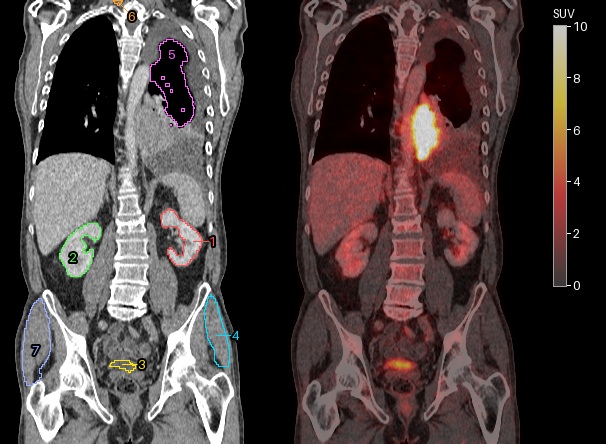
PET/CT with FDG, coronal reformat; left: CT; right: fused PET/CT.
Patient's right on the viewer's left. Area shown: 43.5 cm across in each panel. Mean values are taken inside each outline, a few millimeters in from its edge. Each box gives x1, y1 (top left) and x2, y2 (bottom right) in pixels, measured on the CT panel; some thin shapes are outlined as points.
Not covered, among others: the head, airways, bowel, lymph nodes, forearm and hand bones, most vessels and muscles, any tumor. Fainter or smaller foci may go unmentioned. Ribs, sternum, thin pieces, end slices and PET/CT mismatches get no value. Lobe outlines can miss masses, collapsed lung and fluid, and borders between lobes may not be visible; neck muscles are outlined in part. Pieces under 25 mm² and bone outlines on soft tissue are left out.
The plane lies in the back part of the trunk.
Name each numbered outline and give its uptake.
1: left kidney, SUVmean 2.0, similar to the liver
2: right kidney, SUVmean 2.5, above the liver
3: urinary bladder, peak SUV 6.6 in this picture
4: left gluteus medius, SUVmean 0.4
5: left upper lobe, SUVmean 0.8, below the liver
6: right deep back muscles
7: right gluteus medius, SUVmean 0.4
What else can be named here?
Right adrenal gland: x1=100 y1=184 x2=108 y2=205
Liver: x1=33 y1=152 x2=108 y2=254; SUVmean 1.8
Left lower lobe: x1=148 y1=82 x2=164 y2=98 and x1=162 y1=101 x2=166 y2=108
Right lower lobe: x1=36 y1=75 x2=117 y2=162; SUVmean 0.4, well below the liver
Right upper lobe: x1=54 y1=17 x2=118 y2=81; SUVmean 0.3, well below the liver
Spleen: x1=162 y1=170 x2=204 y2=226; SUVmean 1.9, similar to the liver
Aorta: x1=124 y1=66 x2=149 y2=168; SUVmean 1.7 away from the focus, similar to the liver
Left iliac vein: x1=142 y1=317 x2=158 y2=342; SUVmean 1.4, below the liver
Left gluteus minimus: x1=189 y1=315 x2=211 y2=370; SUVmean 0.4
Right gluteus minimus: outline 51,322 56,322 56,325 60,328 65,341 66,353 64,361 55,376 40,381 40,378 45,376 54,362 54,335; SUVmean 0.4
Left iliopsoas: x1=149 y1=232 x2=196 y2=332; SUVmean 0.5
Left psoas: x1=147 y1=223 x2=152 y2=229
Right psoas: x1=83 y1=225 x2=113 y2=314; SUVmean 0.5
Right iliopsoas: x1=57 y1=303 x2=86 y2=332; SUVmean 0.5
Left ilium, acetabulum and ischium: outline 202,283 207,283 210,289 203,306 196,313 189,332 188,347 194,362 177,369 174,377 180,384 179,391 169,394 159,411 149,421 148,412 150,407 159,400 161,392 167,359 167,337 169,333 178,330 192,312; SUVmean 0.8
Right ilium, acetabulum and ischium: outline 46,289 52,294 53,304 56,307 58,316 73,332 82,335 85,341 86,362 93,380 94,391 100,406 110,414 111,422 101,419 101,416 94,408 90,407 84,398 76,394 75,390 79,385 79,378 75,374 62,374 61,365 65,361 67,353 66,341 57,318 51,314 42,297 42,292; SUVmean 0.9
Sacrum: x1=108 y1=305 x2=143 y2=319; SUVmean 1.9
Left clavicle: x1=192 y1=0 x2=204 y2=5
Right clavicle: x1=51 y1=0 x2=69 y2=10
Left femur: x1=172 y1=362 x2=232 y2=443; SUVmean 0.3
Right femur: x1=26 y1=371 x2=81 y2=441; SUVmean 0.3
Left scapula: outline 202,2 205,6 214,6 218,11 217,46 225,75 224,87 228,103 228,110 224,115 220,110 221,77 215,37 210,28 203,21 196,18 194,12 194,6 198,6 and x1=225 y1=0 x2=239 y2=8; SUVmean 0.6
Right scapula: outline 61,7 63,7 66,13 65,15 65,18 64,19 64,21 62,25 59,25 58,27 57,27 56,29 54,30 54,31 51,31 50,32 49,35 48,35 46,37 42,45 42,51 41,52 41,61 40,62 40,65 39,66 39,80 38,81 38,85 36,88 36,104 35,105 35,111 34,113 32,113 31,111 32,110 32,105 33,104 33,101 34,100 34,97 35,96 35,90 37,87 37,82 39,78 39,64 40,63 40,51 41,50 41,47 42,46 42,39 43,38 43,34 42,33 42,30 41,29 41,22 44,21 45,22 47,22 48,24 51,24 54,20 54,19 56,18 56,15 57,13 59,12 59,9 60,9 and x1=29 y1=0 x2=41 y2=16; SUVmean 0.5
Vertebrae (parts of 12 levels): x1=123 y1=2 x2=144 y2=12 and x1=110 y1=6 x2=127 y2=21 and x1=138 y1=9 x2=152 y2=20 and x1=120 y1=21 x2=141 y2=42 and x1=120 y1=43 x2=140 y2=59 and x1=120 y1=58 x2=137 y2=74 and x1=122 y1=73 x2=130 y2=87 and x1=120 y1=174 x2=133 y2=192 and x1=118 y1=195 x2=140 y2=214 and x1=116 y1=215 x2=144 y2=233 and x1=114 y1=238 x2=147 y2=258 and x1=112 y1=262 x2=148 y2=284 and x1=108 y1=285 x2=145 y2=306; SUVmean 1.9
Right ribs: outline 101,7 108,7 107,12 94,14 93,16 89,16 85,20 76,23 85,13 94,11 95,9 100,9 and x1=113 y1=24 x2=118 y2=29 and x1=59 y1=34 x2=68 y2=44 and x1=117 y1=39 x2=120 y2=46 and x1=49 y1=56 x2=56 y2=65 and x1=45 y1=71 x2=51 y2=81 and x1=42 y1=86 x2=49 y2=95 and x1=40 y1=101 x2=46 y2=110 and x1=39 y1=120 x2=42 y2=132 and x1=32 y1=148 x2=37 y2=162 and x1=29 y1=185 x2=32 y2=199 and x1=28 y1=225 x2=32 y2=233
Left ribs: x1=153 y1=11 x2=162 y2=18 and x1=182 y1=26 x2=192 y2=38 and x1=143 y1=26 x2=146 y2=31 and x1=197 y1=51 x2=204 y2=61 and x1=202 y1=69 x2=208 y2=78 and x1=204 y1=86 x2=210 y2=96 and x1=207 y1=107 x2=212 y2=115 and x1=206 y1=122 x2=212 y2=132 and x1=205 y1=142 x2=210 y2=153 and x1=207 y1=165 x2=211 y2=177 and x1=209 y1=191 x2=212 y2=201 and x1=209 y1=223 x2=211 y2=229
Increased uptake in the chest, left of the midline, next to the aorta covers x1=130 y1=94 x2=170 y2=160 (peak above SUV 10, the top of the scale). A focus of increased uptake lies at the edge of the aorta, at x1=123 y1=126 x2=128 y2=130; peak SUV 4.6 in this picture. Focal uptake in the chest, near the midline, next to the aorta, at x1=120 y1=120 x2=122 y2=132: peak SUV 3.3 in this picture.